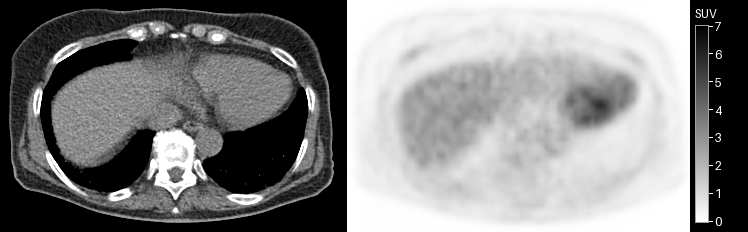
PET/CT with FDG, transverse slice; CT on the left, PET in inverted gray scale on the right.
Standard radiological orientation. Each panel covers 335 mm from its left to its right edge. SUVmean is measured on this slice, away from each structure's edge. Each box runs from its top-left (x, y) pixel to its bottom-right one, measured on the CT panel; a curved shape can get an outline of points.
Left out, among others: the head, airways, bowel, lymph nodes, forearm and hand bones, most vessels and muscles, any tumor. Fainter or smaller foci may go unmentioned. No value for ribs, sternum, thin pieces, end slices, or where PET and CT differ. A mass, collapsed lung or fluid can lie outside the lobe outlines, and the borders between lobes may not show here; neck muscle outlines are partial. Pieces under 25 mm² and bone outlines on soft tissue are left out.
Level of the lung bases and upper abdomen.
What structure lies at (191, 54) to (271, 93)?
Right ventricle, SUVmean about 1.9.
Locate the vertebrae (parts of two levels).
At (159, 131) to (192, 158) and (158, 156) to (190, 167) and (156, 167) to (167, 178) and (182, 168) to (194, 178) and (155, 177) to (195, 198).
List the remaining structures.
Right lower lobe: outline (42, 97) (50, 97) (50, 129) (58, 152) (79, 167) (98, 167) (120, 153) (138, 131) (152, 131) (149, 155) (140, 175) (127, 186) (109, 192) (88, 189) (73, 181) (51, 155) (45, 139); SUVmean about 1.1
Liver: (51, 63) to (166, 162); SUVmean about 2.6
Myocardium: (211, 70) to (292, 129); SUVmean about 3.5
Right ribs: (53, 43) to (77, 62) and (34, 90) to (41, 115) and (47, 153) to (86, 195) and (148, 160) to (156, 176) and (110, 188) to (130, 199)
Aorta: (196, 128) to (223, 156); SUVmean about 1.9
Left deep back muscles: (181, 190) to (223, 210); SUVmean about 1.1
Left ventricle: (227, 77) to (284, 115); SUVmean about 3.9
Left upper lobe: (265, 91) to (307, 136); SUVmean about 0.7
Right deep back muscles: (130, 190) to (170, 210); SUVmean about 1.0
Left lower lobe: (204, 125) to (301, 192); SUVmean about 0.8
Inferior vena cava: (147, 102) to (181, 129); SUVmean about 1.8
Right middle lobe: outline (125, 39) (135, 42) (129, 51) (130, 58) (88, 67) (62, 82) (52, 95) (45, 98) (44, 91) (51, 74) (62, 60) (91, 46); SUVmean about 0.6
Left ribs: (272, 48) to (295, 67) and (305, 88) to (314, 110) and (293, 140) to (306, 170) and (194, 160) to (205, 179) and (227, 194) to (261, 204)
Right atrium: (173, 83) to (192, 99)